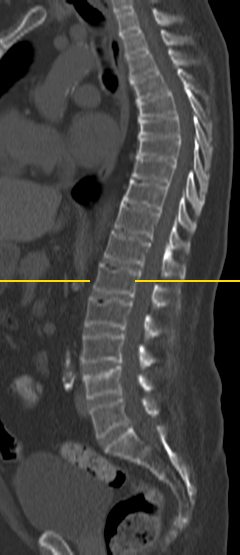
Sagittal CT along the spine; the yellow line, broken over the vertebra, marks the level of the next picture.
The slice is at L1.
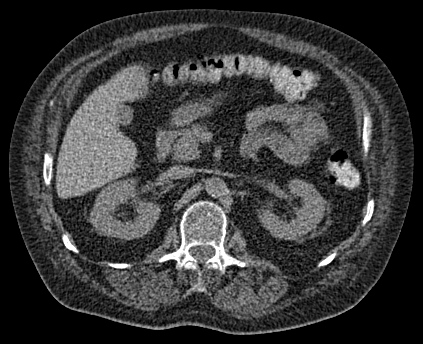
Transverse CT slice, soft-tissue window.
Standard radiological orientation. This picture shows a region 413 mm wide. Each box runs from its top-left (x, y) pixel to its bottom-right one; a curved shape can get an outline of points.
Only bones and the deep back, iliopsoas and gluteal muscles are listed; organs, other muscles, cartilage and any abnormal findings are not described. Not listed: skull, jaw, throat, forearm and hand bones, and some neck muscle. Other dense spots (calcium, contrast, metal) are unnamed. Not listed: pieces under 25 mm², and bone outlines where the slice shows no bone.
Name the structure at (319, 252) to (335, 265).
Left 11th rib.
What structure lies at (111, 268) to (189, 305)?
Right deep back muscles.
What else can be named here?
Right psoas: (165, 226) to (175, 243)
Left psoas: (235, 234) to (241, 247)
Right 12th rib: (108, 263) to (127, 267)
Right 10th rib: (44, 154) to (52, 182)
Left deep back muscles: (210, 268) to (281, 313)
L1 vertebra: outline (198, 201) (217, 204) (223, 211) (226, 225) (221, 245) (225, 254) (243, 261) (243, 267) (230, 263) (222, 271) (215, 260) (208, 260) (216, 254) (211, 243) (190, 245) (187, 254) (194, 259) (185, 260) (178, 268) (175, 259) (159, 260) (181, 247) (182, 217) (188, 207)
Right 11th rib: (62, 234) to (77, 251)
Part of T12: (187, 263) to (194, 268)
Left 10th rib: (364, 198) to (374, 223)